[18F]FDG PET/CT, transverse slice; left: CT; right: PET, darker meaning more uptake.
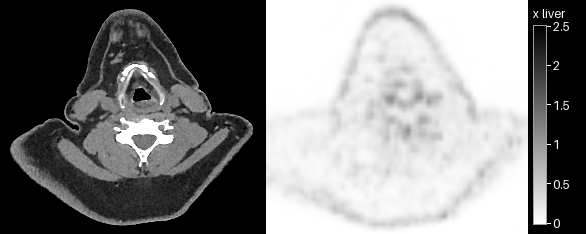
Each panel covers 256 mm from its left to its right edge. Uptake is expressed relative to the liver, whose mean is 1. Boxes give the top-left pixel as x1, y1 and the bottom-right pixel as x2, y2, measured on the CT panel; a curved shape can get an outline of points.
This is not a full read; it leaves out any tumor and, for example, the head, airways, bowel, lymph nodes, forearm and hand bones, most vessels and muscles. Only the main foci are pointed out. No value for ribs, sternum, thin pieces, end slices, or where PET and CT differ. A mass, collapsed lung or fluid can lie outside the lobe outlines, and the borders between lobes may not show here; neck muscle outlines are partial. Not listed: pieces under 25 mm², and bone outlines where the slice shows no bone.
Middle of the neck.
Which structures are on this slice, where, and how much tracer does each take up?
Left deep back muscles (part) x1=152 y1=150 x2=172 y2=167: mean uptake 0.2 times the liver's. Cervical vertebra outline 144,117 156,123 169,121 172,128 159,125 159,134 133,134 130,139 139,149 150,149 159,137 173,137 172,142 159,143 150,150 147,165 141,163 133,146 116,140 116,135 123,134 128,128 126,123 121,123 121,118 135,123 and x1=114 y1=127 x2=121 y2=130: mean uptake 0.6 times the liver's.